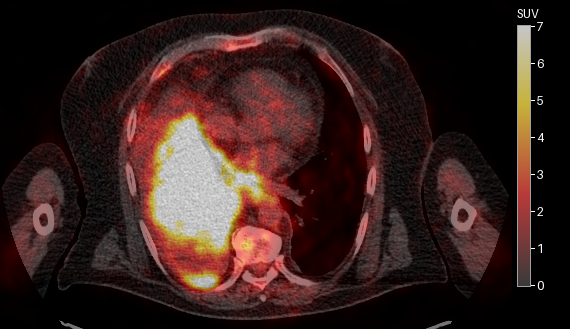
FDG PET/CT, transverse slice; PET fused with CT.
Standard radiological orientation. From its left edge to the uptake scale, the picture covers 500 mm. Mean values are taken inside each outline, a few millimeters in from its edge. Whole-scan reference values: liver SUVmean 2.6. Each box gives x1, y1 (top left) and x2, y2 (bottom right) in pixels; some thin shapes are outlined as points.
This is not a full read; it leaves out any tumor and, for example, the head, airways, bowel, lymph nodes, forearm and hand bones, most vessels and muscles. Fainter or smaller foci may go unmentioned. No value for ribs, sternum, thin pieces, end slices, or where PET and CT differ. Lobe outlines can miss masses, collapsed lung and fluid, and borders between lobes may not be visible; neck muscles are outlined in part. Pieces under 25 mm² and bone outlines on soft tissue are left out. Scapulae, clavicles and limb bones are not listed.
Thoracic level.
On this slice:
Lower lobe of the left lung: x1=281 y1=174 x2=364 y2=274; mean SUV 0.5, well below the liver
Upper lobe of the left lung: x1=289 y1=53 x2=365 y2=184; mean SUV 0.5, well below the liver
Heart muscle: x1=263 y1=88 x2=319 y2=145; mean SUV 1.1, below the liver
Left atrium: x1=234 y1=140 x2=288 y2=176; mean SUV 1.8, below the liver
Right atrium: x1=201 y1=102 x2=236 y2=139; mean SUV 1.6, below the liver
Left ventricle: x1=261 y1=114 x2=277 y2=135
Right ventricle: x1=226 y1=68 x2=293 y2=112; mean SUV 0.9, well below the liver
Aorta: x1=237 y1=114 x2=265 y2=141 and x1=258 y1=202 x2=282 y2=225; mean SUV 1.7, below the liver
Left paraspinal muscles: x1=268 y1=280 x2=307 y2=299; mean SUV 1.2
Right paraspinal muscles: x1=220 y1=283 x2=256 y2=302; mean SUV 1.1
Sternum: x1=224 y1=33 x2=260 y2=50
Vertebrae (parts of two levels): x1=233 y1=227 x2=278 y2=264 and x1=267 y1=268 x2=275 y2=275 and x1=244 y1=271 x2=249 y2=277 and x1=242 y1=274 x2=277 y2=289
Right ribs: x1=151 y1=57 x2=170 y2=81 and x1=127 y1=110 x2=136 y2=141 and x1=126 y1=165 x2=136 y2=195 and x1=141 y1=222 x2=166 y2=273 and x1=217 y1=259 x2=242 y2=289
Left ribs: x1=324 y1=54 x2=353 y2=96 and x1=365 y1=126 x2=370 y2=152 and x1=368 y1=168 x2=374 y2=195 and x1=354 y1=213 x2=367 y2=255 and x1=276 y1=256 x2=311 y2=284
An area of increased uptake lies in the chest, right of the midline, covering x1=148 y1=113 x2=271 y2=255; peak above the display maximum of SUV 7. There is a focus of increased uptake in the chest, right of the midline (peak above the display maximum of SUV 7), at x1=182 y1=271 x2=219 y2=289.